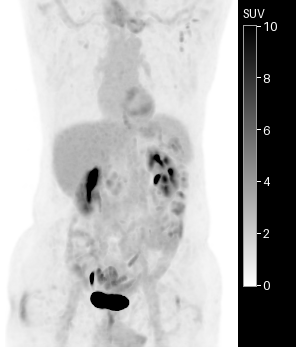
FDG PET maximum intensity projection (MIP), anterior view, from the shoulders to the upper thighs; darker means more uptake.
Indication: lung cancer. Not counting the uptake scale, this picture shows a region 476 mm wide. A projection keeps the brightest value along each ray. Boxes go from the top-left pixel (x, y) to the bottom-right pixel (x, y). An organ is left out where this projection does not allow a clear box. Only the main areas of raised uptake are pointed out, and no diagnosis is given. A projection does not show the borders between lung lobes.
The heart is at (95, 76) to (157, 126), peak SUV 4.5 in this picture. The spleen is at (143, 113) to (193, 170), projected value about SUV 2.2. Liver, (53, 118) to (144, 202), projected value about SUV 2.8. The left kidney is at (145, 145) to (182, 199), peak over SUV 10, where the scale ends. The right kidney is at (73, 166) to (107, 221), peak over SUV 10, where the scale ends. Urinary bladder, (89, 288) to (129, 310), peak over SUV 10, where the scale ends.
Focal uptake in the lower neck or upper chest, left of the midline, at (128, 19) to (136, 24): peak SUV 4.5 in this picture. Focal uptake in the chest, near the midline, at (110, 0) to (125, 27): peak SUV 4.2 in this picture.
Further increased uptake at (104, 266) to (126, 289), (95, 267) to (107, 284), (172, 203) to (183, 215), (89, 270) to (94, 287), (172, 224) to (182, 236) and (107, 311) to (113, 326) (highest among them: peak over SUV 10, where the scale ends) lies outside the named organs, though on this projection it may overlap them.